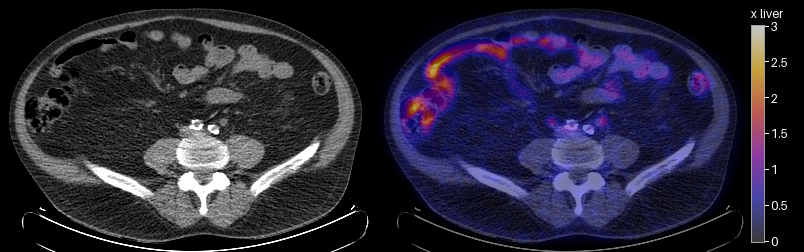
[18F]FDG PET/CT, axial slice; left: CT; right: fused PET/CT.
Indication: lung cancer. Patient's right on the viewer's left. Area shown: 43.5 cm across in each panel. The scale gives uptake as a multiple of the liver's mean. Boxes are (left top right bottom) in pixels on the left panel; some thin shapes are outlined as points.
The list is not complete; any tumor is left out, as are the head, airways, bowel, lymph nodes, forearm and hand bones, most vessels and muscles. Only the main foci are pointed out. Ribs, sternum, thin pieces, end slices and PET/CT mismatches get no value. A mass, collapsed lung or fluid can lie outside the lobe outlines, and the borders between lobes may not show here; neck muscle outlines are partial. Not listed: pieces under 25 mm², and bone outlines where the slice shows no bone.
Level of the iliac crests.
Left common iliac artery: (208 125 218 133). The right common iliac artery is at (190 120 202 129). The left common iliac vein is at (196 130 204 133). Right common iliac vein: (180 126 190 135). The left deep back muscles are at (210 187 250 224), mean uptake 0.3 times the liver's. Right deep back muscles, (153 186 197 224), mean uptake 0.3 times the liver's. Left psoas (228 136 261 166): mean uptake 0.3 times the liver's. Right psoas (146 139 175 172): mean uptake 0.3 times the liver's. The left ilium is at outline 314,143 318,145 313,154 295,169 285,172 257,194 251,191 252,185 263,175, mean uptake 0.4 times the liver's. Right ilium outline 93,166 127,177 150,193 142,197 108,183 94,173: mean uptake 0.5 times the liver's. Vertebrae (parts of two levels): (178 172 192 188) and (214 172 229 185) and outline 189,178 200,186 206,186 216,178 224,186 221,189 214,188 205,196 206,211 203,214 200,213 202,203 197,193 192,189 183,189.
There is increased uptake outside the named organs at (55 56 72 76) and (35 103 43 112) (brightest of these: peak uptake 2.6 times the liver's mean).